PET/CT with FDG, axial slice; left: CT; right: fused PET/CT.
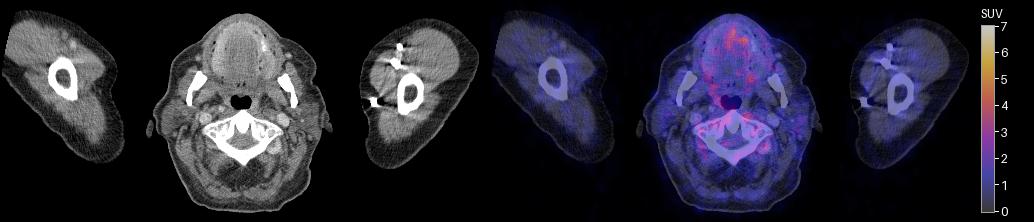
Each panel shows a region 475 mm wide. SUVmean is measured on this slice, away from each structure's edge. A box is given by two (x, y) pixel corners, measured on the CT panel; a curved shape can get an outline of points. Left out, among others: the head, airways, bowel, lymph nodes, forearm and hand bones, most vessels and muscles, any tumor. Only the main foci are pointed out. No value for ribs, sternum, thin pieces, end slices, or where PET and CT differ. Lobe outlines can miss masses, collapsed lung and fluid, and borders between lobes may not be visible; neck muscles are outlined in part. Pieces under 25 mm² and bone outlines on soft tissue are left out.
Level of the upper cervical spine.
The left humerus is at (397, 72)-(423, 115), SUVmean 0.8. Right humerus, (48, 57)-(77, 100), SUVmean 0.8. The cervical vertebrae (parts of two levels) are at outline (241, 111) (257, 120) (273, 123) (282, 132) (272, 137) (262, 151) (245, 163) (221, 150) (203, 131) (208, 124) (233, 117) and (237, 118)-(248, 131), SUVmean 1.9.